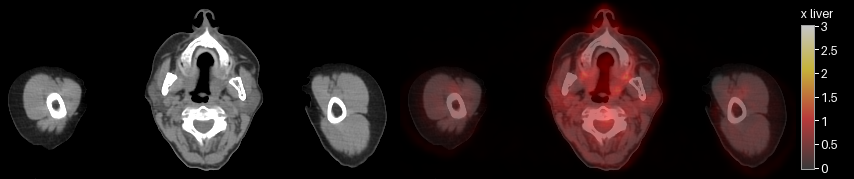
18F-FDG PET/CT, axial slice; left: CT; right: fused PET/CT.
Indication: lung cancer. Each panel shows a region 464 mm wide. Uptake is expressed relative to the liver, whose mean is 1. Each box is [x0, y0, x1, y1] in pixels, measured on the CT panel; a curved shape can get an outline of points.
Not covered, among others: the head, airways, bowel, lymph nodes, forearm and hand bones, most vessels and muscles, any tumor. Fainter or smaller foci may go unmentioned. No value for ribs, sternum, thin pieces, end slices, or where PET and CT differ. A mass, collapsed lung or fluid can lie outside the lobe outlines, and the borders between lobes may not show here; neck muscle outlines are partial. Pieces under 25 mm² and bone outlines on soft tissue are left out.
Level of the upper cervical spine.
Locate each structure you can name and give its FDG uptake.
| Structure | Location | Uptake |
|---|---|---|
| left humerus | [328, 97, 345, 123] | mean uptake 0.4 times the liver's |
| right humerus | [47, 93, 65, 117] | mean uptake 0.4 times the liver's |
| cervical vertebra | [182, 106, 225, 141] | mean uptake 0.9 times the liver's |